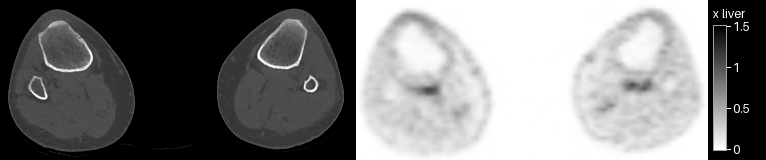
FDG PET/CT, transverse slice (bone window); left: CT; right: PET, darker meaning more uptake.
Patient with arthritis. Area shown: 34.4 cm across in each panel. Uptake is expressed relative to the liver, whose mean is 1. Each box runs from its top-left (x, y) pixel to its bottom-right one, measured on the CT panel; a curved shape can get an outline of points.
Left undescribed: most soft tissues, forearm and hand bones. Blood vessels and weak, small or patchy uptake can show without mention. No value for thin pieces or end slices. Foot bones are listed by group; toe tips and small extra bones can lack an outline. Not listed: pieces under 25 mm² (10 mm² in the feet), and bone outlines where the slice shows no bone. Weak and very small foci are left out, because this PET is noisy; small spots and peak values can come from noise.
The slice passes through the lower legs.
Anatomy and uptake:
Left fibula: (304, 75) to (319, 92)
Right fibula: (28, 75) to (47, 99); mean uptake 0.2 times the liver's
Left tibia: (257, 18) to (308, 69); mean uptake 0.1 times the liver's
Right tibia: (37, 20) to (93, 72); mean uptake 0.1 times the liver's